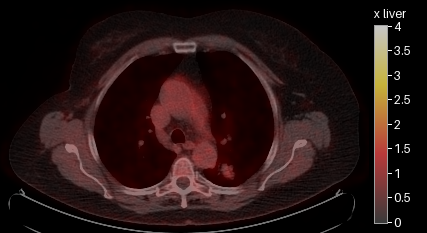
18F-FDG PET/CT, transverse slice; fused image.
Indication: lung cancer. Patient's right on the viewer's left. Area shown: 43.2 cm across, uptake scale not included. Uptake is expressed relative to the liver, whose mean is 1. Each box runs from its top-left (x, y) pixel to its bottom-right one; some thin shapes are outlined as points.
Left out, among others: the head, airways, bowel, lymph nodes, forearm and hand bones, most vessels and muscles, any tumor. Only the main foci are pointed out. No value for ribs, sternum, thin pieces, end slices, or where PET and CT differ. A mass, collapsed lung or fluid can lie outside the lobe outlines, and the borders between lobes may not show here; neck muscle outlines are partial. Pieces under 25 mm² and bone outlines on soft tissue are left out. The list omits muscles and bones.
Thoracic level.
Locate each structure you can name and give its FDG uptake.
[{"structure": "left lower lobe", "location": "(204, 169) to (237, 186)"}, {"structure": "left upper lobe", "location": "(197, 51) to (272, 184)", "uptake": "mean uptake 0.2 times the liver's"}, {"structure": "right upper lobe", "location": "(95, 54) to (180, 187)", "uptake": "mean uptake 0.3 times the liver's"}, {"structure": "aorta", "location": "(161, 80) to (193, 116) and (193, 142) to (216, 168)", "uptake": "mean uptake 0.8 times the liver's"}]